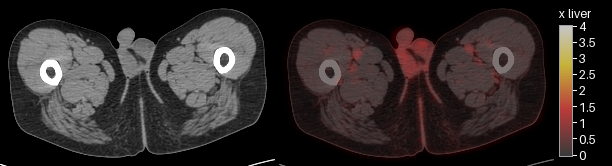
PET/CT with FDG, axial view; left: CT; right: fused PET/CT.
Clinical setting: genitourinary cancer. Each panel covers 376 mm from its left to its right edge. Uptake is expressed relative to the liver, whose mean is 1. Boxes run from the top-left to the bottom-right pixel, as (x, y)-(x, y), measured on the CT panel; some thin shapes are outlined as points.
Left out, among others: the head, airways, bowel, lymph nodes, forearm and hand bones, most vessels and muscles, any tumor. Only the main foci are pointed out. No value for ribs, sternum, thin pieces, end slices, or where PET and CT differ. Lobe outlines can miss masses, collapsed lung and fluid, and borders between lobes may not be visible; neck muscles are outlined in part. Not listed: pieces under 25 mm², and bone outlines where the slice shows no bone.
Level of the upper thighs, below the pelvic bones.
Left gluteus maximus, (192, 87)-(234, 130), about 0.2 x liver. Right gluteus maximus, (45, 104)-(101, 141), about 0.2 x liver. Left femur (213, 46)-(234, 73): about 0.1 x liver. Right femur (40, 59)-(61, 85): about 0.1 x liver.